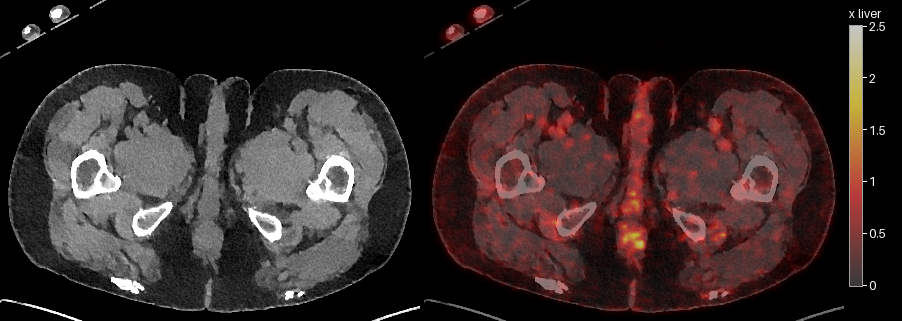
[18F]FDG PET/CT, axial slice; CT on the left, PET fused with CT on the right.
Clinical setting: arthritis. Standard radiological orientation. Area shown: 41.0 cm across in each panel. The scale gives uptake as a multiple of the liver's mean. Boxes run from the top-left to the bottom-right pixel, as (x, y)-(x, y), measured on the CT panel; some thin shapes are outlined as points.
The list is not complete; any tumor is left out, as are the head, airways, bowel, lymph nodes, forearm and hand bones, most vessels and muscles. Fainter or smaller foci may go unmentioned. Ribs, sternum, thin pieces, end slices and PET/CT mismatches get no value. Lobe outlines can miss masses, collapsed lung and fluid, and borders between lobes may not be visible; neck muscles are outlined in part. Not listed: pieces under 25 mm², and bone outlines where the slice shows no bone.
Pelvic level.
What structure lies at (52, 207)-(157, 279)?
Right gluteus maximus, mean uptake 0.3 times the liver's.
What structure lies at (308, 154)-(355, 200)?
Left femur, mean uptake 0.3 times the liver's.
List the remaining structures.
Left gluteus maximus: (260, 216)-(363, 289); mean uptake 0.3 times the liver's
Right femur: (72, 148)-(118, 196); mean uptake 0.3 times the liver's
Left inferior pubic (ischiopubic) ramus and ischium: (250, 211)-(281, 240); mean uptake 0.4 times the liver's
Right inferior pubic (ischiopubic) ramus and ischium: (133, 205)-(169, 234); mean uptake 0.3 times the liver's